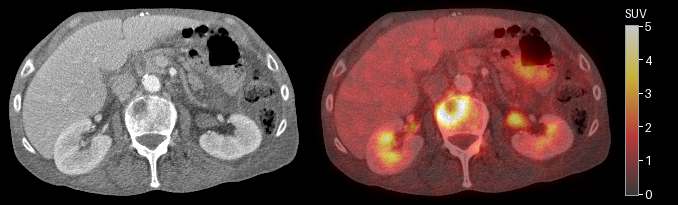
PET/CT with FDG, axial slice; left: CT; right: fused PET/CT.
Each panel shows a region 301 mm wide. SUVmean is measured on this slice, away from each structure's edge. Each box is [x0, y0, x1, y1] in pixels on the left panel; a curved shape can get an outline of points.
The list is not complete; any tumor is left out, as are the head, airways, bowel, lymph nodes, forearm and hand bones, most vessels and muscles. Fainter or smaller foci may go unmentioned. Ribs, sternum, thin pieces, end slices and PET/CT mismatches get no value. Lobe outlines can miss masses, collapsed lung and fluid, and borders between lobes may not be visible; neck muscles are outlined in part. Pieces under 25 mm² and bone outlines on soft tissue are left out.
Abdominal level.
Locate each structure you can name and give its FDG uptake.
| Structure | Location | Uptake |
|---|---|---|
| left kidney | [200, 115, 261, 158] | SUVmean 1.8 |
| right kidney | [54, 118, 110, 174] | SUVmean 2.2 |
| liver | outline 148,15 193,19 197,24 168,32 150,46 129,52 121,66 103,69 101,80 107,94 102,106 93,114 68,124 54,139 50,157 40,154 26,135 23,101 41,65 58,45 86,25 106,19 122,22 132,16 | SUVmean 1.3 |
| pancreas | [143, 48, 173, 71] and [188, 72, 201, 87] | SUVmean 1.4 |
| aorta | [142, 75, 159, 91] | SUVmean 1.2 |
| inferior vena cava | [112, 75, 134, 95] | SUVmean 1.1 |
| left deep back muscles | [160, 153, 225, 189] | SUVmean 0.6 |
| right deep back muscles | [96, 159, 148, 191] | SUVmean 0.5 |
| left psoas | [180, 110, 188, 137] | - |
| right psoas | [112, 115, 124, 144] | - |
| vertebra | [125, 96, 176, 186] | SUVmean 1.9 outside the focus |
| right ribs | [21, 61, 33, 74] and [14, 95, 20, 109] and [23, 138, 33, 151] | - |
| left ribs | [268, 55, 278, 69] and [282, 85, 287, 98] and [277, 119, 285, 134] | - |
Increased uptake in or close to the right kidney lies at [70, 136, 77, 140]; peak SUV 4.4 in this picture.
There is a focus of increased uptake in the spine (peak above SUV 5, the top of the scale), at [124, 98, 154, 123].